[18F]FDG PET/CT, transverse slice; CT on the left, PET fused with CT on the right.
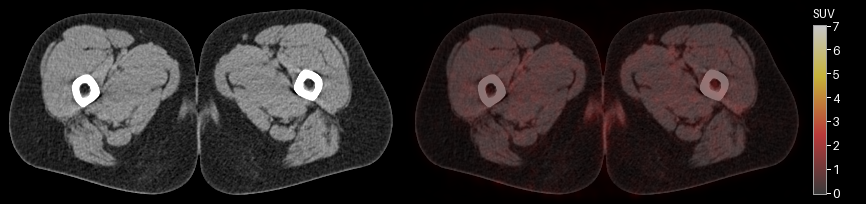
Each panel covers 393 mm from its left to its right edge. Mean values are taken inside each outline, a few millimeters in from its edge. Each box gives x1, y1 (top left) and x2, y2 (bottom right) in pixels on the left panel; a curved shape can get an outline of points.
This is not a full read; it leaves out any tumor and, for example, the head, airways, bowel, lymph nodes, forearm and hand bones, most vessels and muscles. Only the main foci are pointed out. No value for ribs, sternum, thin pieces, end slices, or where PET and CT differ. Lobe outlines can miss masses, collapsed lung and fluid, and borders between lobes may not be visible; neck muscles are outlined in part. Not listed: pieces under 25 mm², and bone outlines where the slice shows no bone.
Level of the upper thighs, below the pelvic bones.
Outlined structures:
Left gluteus maximus: x1=292 y1=112 x2=334 y2=161; SUVmean 0.4
Right gluteus maximus: x1=70 y1=123 x2=107 y2=161; SUVmean 0.4
Left femur: x1=294 y1=70 x2=322 y2=99; SUVmean 0.7
Right femur: x1=72 y1=74 x2=99 y2=106; SUVmean 0.5